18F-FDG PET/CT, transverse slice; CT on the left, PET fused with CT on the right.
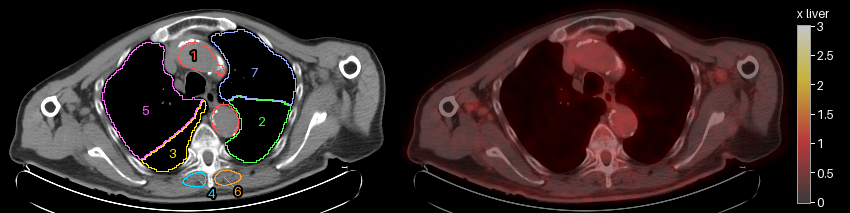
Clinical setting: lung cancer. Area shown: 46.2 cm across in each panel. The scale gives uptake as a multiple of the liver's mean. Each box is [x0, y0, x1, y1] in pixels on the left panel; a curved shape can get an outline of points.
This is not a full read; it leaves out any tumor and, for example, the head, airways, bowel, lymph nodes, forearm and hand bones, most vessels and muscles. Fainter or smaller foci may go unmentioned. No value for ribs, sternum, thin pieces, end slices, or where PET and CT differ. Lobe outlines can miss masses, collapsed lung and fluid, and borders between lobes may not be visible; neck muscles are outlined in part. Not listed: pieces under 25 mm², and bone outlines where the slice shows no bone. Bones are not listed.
Chest.
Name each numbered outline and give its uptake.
1: aorta, mean uptake 0.7 times the liver's
2: left lower lobe, mean uptake 0.2 times the liver's
3: right lower lobe, mean uptake 0.3 times the liver's
4: right deep back muscles, mean uptake 0.3 times the liver's
5: right upper lobe, mean uptake 0.2 times the liver's
6: left deep back muscles, mean uptake 0.4 times the liver's
7: left upper lobe, mean uptake 0.2 times the liver's